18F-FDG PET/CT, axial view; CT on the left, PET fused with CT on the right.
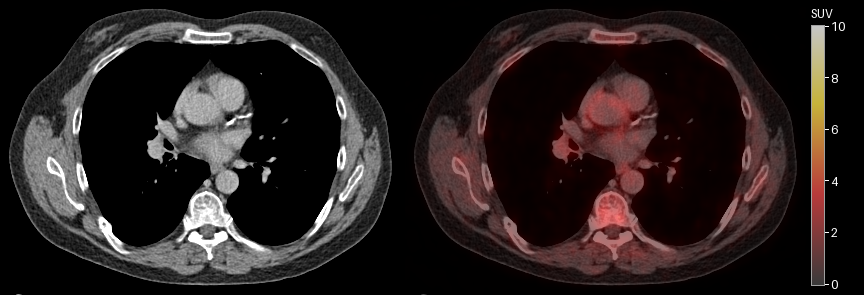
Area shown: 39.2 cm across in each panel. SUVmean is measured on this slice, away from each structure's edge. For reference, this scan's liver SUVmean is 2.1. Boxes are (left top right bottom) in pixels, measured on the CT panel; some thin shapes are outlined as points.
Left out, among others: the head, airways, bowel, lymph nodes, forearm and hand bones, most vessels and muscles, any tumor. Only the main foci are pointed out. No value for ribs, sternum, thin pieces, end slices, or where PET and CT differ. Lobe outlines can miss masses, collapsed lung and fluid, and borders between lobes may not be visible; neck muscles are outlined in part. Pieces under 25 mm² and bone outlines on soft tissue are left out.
The slice passes through the chest.
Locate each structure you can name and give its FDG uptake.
| Structure | Location | Uptake |
|---|---|---|
| lower lobe of the left lung | (228 127 338 243) and (243 155 265 163) | mean SUV 0.3, well below the liver |
| lower lobe of the right lung | (83 147 209 245) | mean SUV 0.4, well below the liver |
| middle lobe of the right lung | (125 107 172 150) | - |
| upper lobe of the left lung | (211 41 339 159) | mean SUV 0.3, well below the liver |
| upper lobe of the right lung | (80 41 210 160) | mean SUV 0.3, well below the liver |
| left atrium | (197 135 235 157) | mean SUV 1.4, below the liver |
| right atrium | (174 89 185 110) | - |
| aorta | (185 94 219 123) and (216 169 238 193) | mean SUV 1.8, similar to the liver |
| right ventricular outflow tract where it becomes the main pulmonary artery | (210 74 244 111) | mean SUV 1.5, below the liver |
| left paraspinal muscles | (214 243 256 268) | mean SUV 1.3 |
| right paraspinal muscles | (159 244 204 267) | mean SUV 1.1 |
| left scapula | (339 166 362 200) | - |
| right scapula | outline 50,157 57,162 63,172 65,188 69,197 74,202 81,204 81,209 75,207 67,198 61,178 47,168 47,160 | - |
| sternum | (186 30 231 43) | - |
| vertebrae (parts of two levels) | (188 192 227 227) and (216 232 225 236) and (188 235 227 253) | mean SUV 2.9 |
| right ribs | (94 47 122 71) and (73 109 81 133) and (77 164 87 191) and outline 100,217 110,224 113,236 121,241 122,248 128,253 120,253 109,242 100,227 and (180 218 189 238) | - |
| left ribs | (293 46 321 65) and (336 97 346 119) and (337 147 344 170) and (308 198 332 236) and (225 217 267 251) | - |